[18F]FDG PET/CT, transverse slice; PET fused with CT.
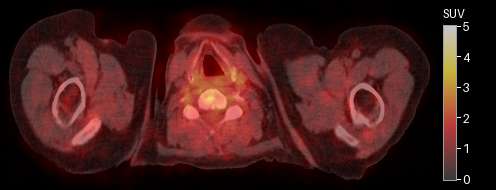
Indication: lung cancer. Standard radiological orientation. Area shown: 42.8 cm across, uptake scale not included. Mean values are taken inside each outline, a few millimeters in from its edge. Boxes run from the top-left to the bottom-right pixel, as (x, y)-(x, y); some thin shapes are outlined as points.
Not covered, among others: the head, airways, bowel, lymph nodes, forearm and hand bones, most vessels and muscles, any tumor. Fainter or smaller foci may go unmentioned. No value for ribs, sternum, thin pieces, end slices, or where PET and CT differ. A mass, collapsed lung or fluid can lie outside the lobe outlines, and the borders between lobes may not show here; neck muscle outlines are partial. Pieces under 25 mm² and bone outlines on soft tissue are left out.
Middle of the neck.
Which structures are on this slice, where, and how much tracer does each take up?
Left paraspinal muscles (part): (222, 129)-(238, 142). The left humerus is at (350, 83)-(384, 127), mean SUV 0.9. The right humerus is at (52, 77)-(84, 126), mean SUV 1.1. The left scapula is at (335, 127)-(358, 146). The right scapula is at (71, 119)-(100, 145). The cervical vertebrae (parts of two levels) are at (199, 89)-(224, 108) and (233, 92)-(243, 101) and (184, 106)-(197, 116) and (225, 106)-(241, 114) and (224, 114)-(240, 119), mean SUV 2.6.